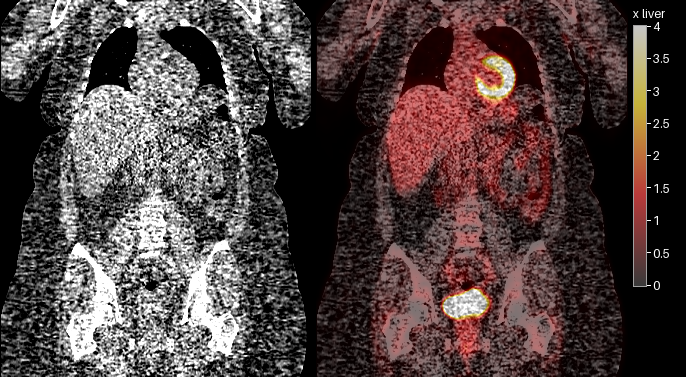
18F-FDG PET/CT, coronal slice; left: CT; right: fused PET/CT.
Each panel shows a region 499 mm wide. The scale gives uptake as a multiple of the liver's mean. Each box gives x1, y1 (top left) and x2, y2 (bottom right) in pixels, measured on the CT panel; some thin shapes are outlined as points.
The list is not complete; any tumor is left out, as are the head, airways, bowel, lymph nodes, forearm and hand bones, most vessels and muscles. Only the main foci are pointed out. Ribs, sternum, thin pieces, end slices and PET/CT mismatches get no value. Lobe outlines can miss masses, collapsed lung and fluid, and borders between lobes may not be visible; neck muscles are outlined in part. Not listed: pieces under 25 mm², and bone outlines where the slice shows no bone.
The plane lies in the middle of the trunk.
[{"structure": "liver", "location": "x1=73 y1=87 x2=156 y2=197 and x1=165 y1=109 x2=178 y2=116", "uptake": "mean uptake on this slice 1.0 times the whole liver's mean"}, {"structure": "left lower lobe", "location": "x1=216 y1=85 x2=226 y2=93"}, {"structure": "right lower lobe", "location": "x1=86 y1=91 x2=89 y2=94"}, {"structure": "right middle lobe", "location": "x1=86 y1=62 x2=130 y2=91", "uptake": "mean uptake 0.4 times the liver's"}, {"structure": "left upper lobe", "location": "x1=161 y1=28 x2=224 y2=87", "uptake": "mean uptake 0.3 times the liver's"}, {"structure": "right upper lobe", "location": "x1=91 y1=28 x2=135 y2=65", "uptake": "mean uptake 0.3 times the liver's"}, {"structure": "pancreas", "location": "x1=169 y1=136 x2=185 y2=149", "uptake": "mean uptake 0.8 times the liver's"}, {"structure": "stomach", "location": "x1=164 y1=106 x2=198 y2=127", "uptake": "mean uptake 0.9 times the liver's"}, {"structure": "left thyroid lobe", "location": "x1=155 y1=0 x2=162 y2=5"}, {"structure": "right thyroid lobe", "location": "x1=147 y1=0 x2=154 y2=5"}, {"structure": "myocardium", "location": "outline 171,59 189,60 198,70 196,87 189,96 181,100 165,99 160,91 160,81 167,93 171,95 182,94 192,83 192,70 180,62 178,64 168,64", "uptake": "mean uptake 3.6 times the liver's"}, {"structure": "right atrium", "location": "x1=127 y1=59 x2=157 y2=94", "uptake": "mean uptake 1.0 times the liver's"}, {"structure": "left ventricle", "location": "x1=157 y1=63 x2=192 y2=94", "uptake": "mean uptake 2.1 times the liver's"}, {"structure": "aorta", "location": "x1=136 y1=34 x2=155 y2=59 and x1=152 y1=154 x2=160 y2=184", "uptake": "mean uptake 0.9 times the liver's"}, {"structure": "left iliac vein", "location": "x1=161 y1=254 x2=178 y2=278", "uptake": "mean uptake 0.8 times the liver's"}, {"structure": "right iliac vein", "location": "x1=129 y1=264 x2=133 y2=272"}, {"structure": "inferior vena cava", "location": "x1=132 y1=142 x2=145 y2=190 and x1=142 y1=94 x2=154 y2=106 and x1=146 y1=110 x2=148 y2=118", "uptake": "mean uptake 0.8 times the liver's"}, {"structure": "pulmonary artery", "location": "x1=155 y1=43 x2=168 y2=55", "uptake": "mean uptake 0.9 times the liver's"}, {"structure": "left gluteus medius", "location": "x1=211 y1=251 x2=240 y2=309", "uptake": "mean uptake 0.3 times the liver's"}, {"structure": "right gluteus medius", "location": "x1=59 y1=258 x2=81 y2=317", "uptake": "mean uptake 0.3 times the liver's"}, {"structure": "left gluteus minimus", "location": "x1=206 y1=271 x2=221 y2=310", "uptake": "mean uptake 0.3 times the liver's"}, {"structure": "right gluteus minimus", "location": "x1=76 y1=264 x2=95 y2=311", "uptake": "mean uptake 0.3 times the liver's"}, {"structure": "left iliopsoas", "location": "x1=166 y1=201 x2=207 y2=276", "uptake": "mean uptake 0.2 times the liver's"}, {"structure": "right iliopsoas", "location": "x1=91 y1=207 x2=135 y2=279", "uptake": "mean uptake 0.2 times the liver's"}, {"structure": "left ilium and acetabulum", "location": "outline 220,241 225,241 228,248 213,255 204,273 205,294 210,301 208,306 197,306 192,310 188,310 187,317 194,323 193,325 189,323 181,325 183,311 188,300 190,279 214,245", "uptake": "mean uptake 0.5 times the liver's"}, {"structure": "left inferior pubic (ischiopubic) ramus", "location": "x1=168 y1=339 x2=173 y2=350"}, {"structure": "right ilium and acetabulum", "location": "outline 76,244 83,246 93,255 98,265 114,283 114,295 120,312 121,323 112,323 115,317 114,311 108,309 104,304 94,303 93,298 96,295 94,268 84,257 71,253 73,246", "uptake": "mean uptake 0.5 times the liver's"}, {"structure": "right inferior pubic (ischiopubic) ramus", "location": "x1=129 y1=339 x2=134 y2=348"}, {"structure": "sacrum", "location": "x1=140 y1=251 x2=159 y2=257"}, {"structure": "right clavicle", "location": "x1=138 y1=10 x2=145 y2=21 and x1=115 y1=0 x2=126 y2=5"}, {"structure": "left femur", "location": "x1=191 y1=304 x2=237 y2=354", "uptake": "mean uptake 0.4 times the liver's"}, {"structure": "right femur", "location": "x1=66 y1=302 x2=111 y2=360", "uptake": "mean uptake 0.4 times the liver's"}, {"structure": "left humerus", "location": "x1=235 y1=0 x2=259 y2=22", "uptake": "mean uptake 0.4 times the liver's"}, {"structure": "right humerus", "location": "x1=51 y1=0 x2=70 y2=28", "uptake": "mean uptake 0.4 times the liver's"}, {"structure": "vertebrae (parts of three levels)", "location": "x1=144 y1=197 x2=161 y2=203 and x1=138 y1=208 x2=165 y2=225 and x1=138 y1=229 x2=165 y2=245", "uptake": "mean uptake 0.7 times the liver's"}, {"structure": "right ribs", "location": "x1=124 y1=19 x2=130 y2=25 and x1=110 y1=29 x2=114 y2=33 and x1=88 y1=57 x2=92 y2=62 and x1=85 y1=70 x2=89 y2=75 and x1=82 y1=82 x2=85 y2=88 and x1=77 y1=94 x2=81 y2=102 and x1=75 y1=113 x2=78 y2=121 and x1=70 y1=132 x2=73 y2=137 and x1=68 y1=154 x2=69 y2=159"}, {"structure": "left ribs", "location": "x1=180 y1=19 x2=189 y2=25 and x1=200 y1=29 x2=203 y2=31 and x1=214 y1=41 x2=217 y2=46 and x1=219 y1=53 x2=222 y2=58 and x1=222 y1=66 x2=225 y2=71 and x1=225 y1=78 x2=228 y2=84 and x1=229 y1=92 x2=232 y2=99 and x1=230 y1=109 x2=234 y2=115 and x1=235 y1=126 x2=238 y2=132 and x1=238 y1=150 x2=240 y2=156"}]
There is also increased uptake at x1=126 y1=289 x2=173 y2=319 (peak above 4 times the liver's mean, the top of the scale).